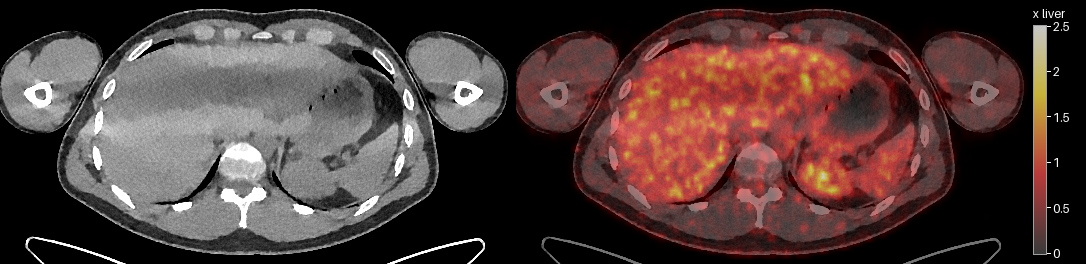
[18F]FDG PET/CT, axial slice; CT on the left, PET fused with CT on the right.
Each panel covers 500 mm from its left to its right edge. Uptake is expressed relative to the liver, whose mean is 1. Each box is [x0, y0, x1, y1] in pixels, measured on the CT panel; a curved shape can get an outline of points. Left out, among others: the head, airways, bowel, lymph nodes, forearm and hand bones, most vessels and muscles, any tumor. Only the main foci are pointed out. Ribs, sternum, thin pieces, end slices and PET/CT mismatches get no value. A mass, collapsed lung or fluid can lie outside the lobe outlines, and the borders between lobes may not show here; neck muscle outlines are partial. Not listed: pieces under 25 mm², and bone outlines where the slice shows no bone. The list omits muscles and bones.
Level of the lung bases and upper abdomen.
[{"structure": "left kidney", "location": "[284, 159, 335, 196]", "uptake": "about 1.3 x liver"}, {"structure": "liver", "location": "[101, 43, 347, 201]", "uptake": "here 1.0 times the whole liver's mean"}, {"structure": "lower lobe of the left lung", "location": "[373, 63, 390, 76]"}, {"structure": "lower lobe of the right lung", "location": "[195, 163, 215, 193] and [147, 45, 158, 50]"}, {"structure": "middle lobe of the right lung", "location": "[156, 40, 169, 46]"}, {"structure": "upper lobe of the left lung", "location": "[355, 51, 378, 64]"}, {"structure": "spleen", "location": "[330, 123, 398, 198]", "uptake": "about 0.8 x liver"}, {"structure": "stomach with its contents", "location": "[284, 70, 374, 156]", "uptake": "about 0.3 x liver"}, {"structure": "aorta", "location": "[255, 123, 277, 152]", "uptake": "about 0.7 x liver"}, {"structure": "IVC", "location": "[215, 122, 234, 136]", "uptake": "about 0.7 x liver"}]
Increased uptake in or close to the left kidney lies at [305, 173, 309, 179]; up to 2.4 x liver.